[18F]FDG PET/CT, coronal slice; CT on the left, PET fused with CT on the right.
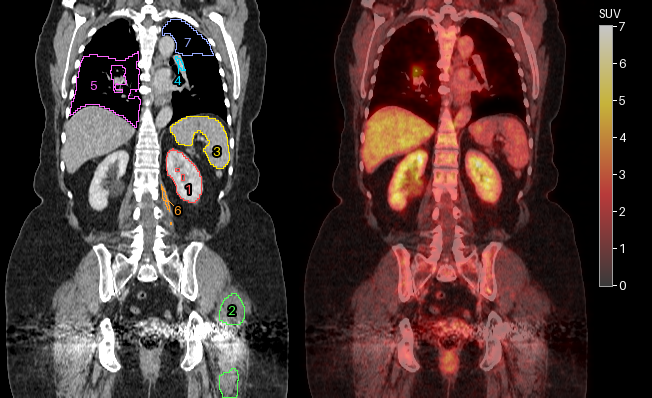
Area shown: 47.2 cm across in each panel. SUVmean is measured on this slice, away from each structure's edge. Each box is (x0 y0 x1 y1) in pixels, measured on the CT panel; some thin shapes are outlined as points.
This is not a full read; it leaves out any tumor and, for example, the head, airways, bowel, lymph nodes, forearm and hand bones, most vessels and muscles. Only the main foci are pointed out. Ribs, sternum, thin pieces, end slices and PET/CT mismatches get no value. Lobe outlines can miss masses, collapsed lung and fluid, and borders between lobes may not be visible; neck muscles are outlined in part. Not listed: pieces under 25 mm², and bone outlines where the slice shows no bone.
The plane lies in the back part of the trunk.
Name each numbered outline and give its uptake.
1: left kidney, SUVmean 3.9, similar to the liver
2: left gluteus maximus, SUVmean 0.8
3: spleen, SUVmean 2.5, below the liver
4: pulmonary artery
5: right lower lobe, SUVmean 0.9, well below the liver
6: left psoas
7: left upper lobe, SUVmean 0.7, well below the liver
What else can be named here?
Right kidney: (89 150 128 209); SUVmean 4.4, similar to the liver
Liver: (62 105 134 174); SUVmean 3.9
Left lower lobe: (170 54 226 123); SUVmean 0.6, well below the liver
Right upper lobe: (83 19 138 59); SUVmean 0.8, well below the liver
Pancreas: (186 148 194 155)
Aorta: (155 107 171 129) and (158 36 173 57); SUVmean 2.6, below the liver
Portal and splenic vein: (200 137 204 142)
Left deep back muscles: (155 0 166 8)
Right deep back muscles: (127 0 141 8); SUVmean 2.0
Right gluteus maximus: (52 280 88 397); SUVmean 0.8
Left gluteus medius: (197 250 226 309); SUVmean 1.1
Right gluteus medius: (75 250 98 311); SUVmean 1.0
Right psoas: (118 184 130 228); SUVmean 1.0
Left hip bone: (181 310 212 371) and (181 240 202 299); SUVmean 1.7
Right hip bone: (96 317 120 371) and (92 244 114 301); SUVmean 2.1
Sacrum: (156 252 182 290) and (112 253 136 292) and (137 263 157 281); SUVmean 2.0
Left scapula: outline 214,9 218,9 223,21 223,27 232,41 238,68 239,87 237,97 233,95 233,69 222,32 218,24 209,18 209,13; SUVmean 1.4
Right scapula: outline 75,13 85,17 85,22 77,28 72,39 64,75 66,95 62,97 62,81 68,49 75,29 and (63 0 75 7); SUVmean 1.1
Vertebrae (parts of 18 levels): (145 0 152 3) and (140 6 157 14) and (125 8 143 22) and (151 9 168 20) and (137 23 155 38) and (139 39 154 52) and (139 53 152 65) and (137 64 148 68) and (141 86 145 89) and (143 90 147 93) and (144 111 149 115) and (139 116 154 130) and (137 133 157 147) and (135 150 158 166) and (133 169 158 187) and (133 188 157 200) and (155 207 161 217) and (133 208 138 219) and (122 225 141 236) and (156 225 166 236) and (118 238 141 252) and (153 238 176 252); SUVmean 2.9
Right ribs: (109 9 125 16) and (133 24 136 31) and (88 28 94 37) and (78 45 83 52) and (75 60 78 68) and (71 75 75 83) and (70 90 73 98) and (65 107 68 117) and (62 133 64 144) and (60 163 63 172) and (68 191 70 198)
Left ribs: outline 169,11 183,13 184,15 190,17 197,25 194,25 193,23 188,22 183,18 179,18 178,16 168,16 and (157 26 160 31) and (208 39 213 46) and (216 54 220 61) and (219 69 223 76) and (222 83 226 91) and (224 99 228 106) and (227 115 230 125) and (230 139 232 147) and (229 167 232 175) and (219 191 222 198)
On PET there is increased uptake at (175 160 182 166) and (186 178 188 181), in or next to the left kidney (brightest of these: peak SUV 6.4 in this picture). On PET there is increased uptake at (118 156 122 162), in or next to the right kidney (peak SUV 6.7 in this picture).